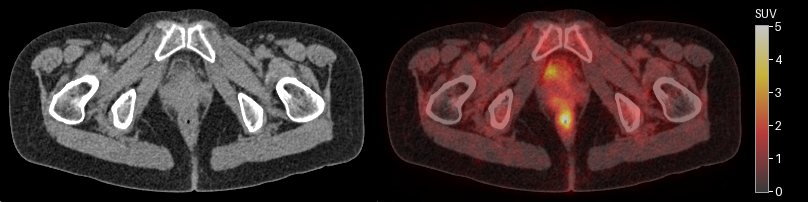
18F-FDG PET/CT, transverse slice; CT on the left, PET fused with CT on the right.
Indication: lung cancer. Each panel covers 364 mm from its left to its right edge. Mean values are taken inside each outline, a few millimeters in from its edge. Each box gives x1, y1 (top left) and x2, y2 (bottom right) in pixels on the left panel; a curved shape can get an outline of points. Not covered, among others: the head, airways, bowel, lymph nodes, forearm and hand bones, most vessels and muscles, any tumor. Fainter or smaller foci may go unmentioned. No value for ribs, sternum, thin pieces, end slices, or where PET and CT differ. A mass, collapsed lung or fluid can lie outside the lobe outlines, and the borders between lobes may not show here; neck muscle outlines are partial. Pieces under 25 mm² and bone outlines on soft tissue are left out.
Pelvis.
Urinary bladder: x1=172 y1=58 x2=192 y2=71. Left gluteus maximus, x1=214 y1=120 x2=328 y2=169, SUVmean 0.5. Right gluteus maximus x1=51 y1=123 x2=170 y2=168: SUVmean 0.6. The left iliopsoas is at x1=271 y1=58 x2=291 y2=76, SUVmean 0.9. Right iliopsoas x1=78 y1=52 x2=99 y2=72: SUVmean 0.8. Left pubic bone, x1=187 y1=22 x2=214 y2=62, SUVmean 1.3. Left ischium, x1=238 y1=94 x2=263 y2=131, SUVmean 1.2. Right pubic bone, x1=155 y1=22 x2=183 y2=59, SUVmean 1.4. The right ischium is at x1=112 y1=89 x2=134 y2=128, SUVmean 1.0. The left femur is at x1=276 y1=77 x2=323 y2=121, SUVmean 0.6. The right femur is at x1=49 y1=75 x2=98 y2=123, SUVmean 0.5.
There is also increased uptake at x1=184 y1=114 x2=191 y2=124 (peak above SUV 5, the top of the scale), outside the named organs.